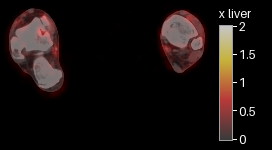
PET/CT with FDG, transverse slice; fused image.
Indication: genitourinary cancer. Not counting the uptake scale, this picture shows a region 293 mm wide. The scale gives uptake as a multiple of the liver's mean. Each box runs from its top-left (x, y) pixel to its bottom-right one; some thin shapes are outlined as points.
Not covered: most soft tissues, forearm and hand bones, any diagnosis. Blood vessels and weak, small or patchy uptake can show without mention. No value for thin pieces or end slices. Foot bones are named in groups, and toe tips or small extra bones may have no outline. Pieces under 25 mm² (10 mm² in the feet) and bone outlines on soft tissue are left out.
Ankle or foot level.
Structures:
Left fibula: (191, 37) to (202, 49); mean uptake 0.1 times the liver's
Right fibula: (11, 36) to (24, 58); mean uptake 0.1 times the liver's
Left tibia: (162, 15) to (197, 47); mean uptake 0.1 times the liver's
Right tibia: (40, 16) to (49, 27)
Right tarsal bones: (15, 18) to (60, 87); mean uptake 0.1 times the liver's